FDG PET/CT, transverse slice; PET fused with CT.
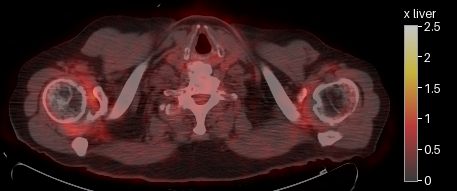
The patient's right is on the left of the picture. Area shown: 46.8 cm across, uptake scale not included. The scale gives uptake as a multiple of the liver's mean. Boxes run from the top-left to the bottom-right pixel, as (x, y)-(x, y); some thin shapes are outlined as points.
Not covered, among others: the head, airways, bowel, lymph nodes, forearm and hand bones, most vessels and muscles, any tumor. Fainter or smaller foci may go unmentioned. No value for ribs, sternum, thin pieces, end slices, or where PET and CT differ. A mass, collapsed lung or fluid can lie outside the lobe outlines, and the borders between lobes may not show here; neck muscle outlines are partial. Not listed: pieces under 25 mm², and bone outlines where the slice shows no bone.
The slice passes through the thoracic inlet.
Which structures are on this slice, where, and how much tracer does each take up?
Structures:
- Left deep back muscles: (206, 107)-(230, 134); mean uptake 0.3 times the liver's
- Right deep back muscles: (168, 111)-(191, 136); mean uptake 0.3 times the liver's
- Left clavicle: outline (266, 72) (277, 81) (288, 99) (300, 108) (305, 117) (293, 120) (284, 113) (270, 87); mean uptake 0.2 times the liver's
- Right clavicle: outline (139, 67) (142, 67) (142, 72) (128, 105) (117, 117) (105, 119); mean uptake 0.2 times the liver's
- Left humerus: (313, 79)-(357, 125); mean uptake 0.2 times the liver's
- Right humerus: (43, 79)-(86, 123); mean uptake 0.2 times the liver's
- Left scapula: (318, 129)-(340, 144); mean uptake 0.3 times the liver's
- Right scapula: outline (97, 87) (106, 98) (109, 108) (107, 113) (100, 119) (89, 123) (77, 123) (87, 110) (93, 114) (100, 108) (100, 102) (94, 93) and (72, 137)-(87, 155)
- Vertebrae (parts of three levels): (189, 63)-(218, 84) and outline (190, 82) (199, 87) (217, 84) (216, 92) (236, 95) (231, 100) (220, 99) (206, 112) (203, 133) (194, 131) (197, 120) (192, 110) (180, 103) (176, 97) (164, 93) (167, 90) (183, 89) and (166, 104)-(177, 114); mean uptake 0.5 times the liver's
- Right rib: (160, 104)-(165, 109)